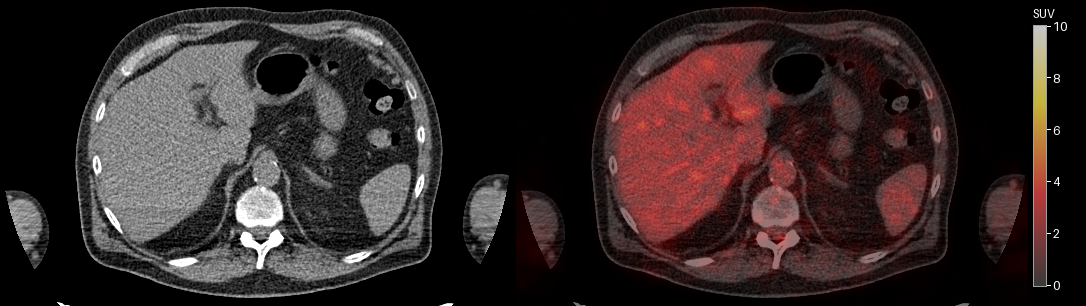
18F-FDG PET/CT, axial view; left: CT; right: fused PET/CT.
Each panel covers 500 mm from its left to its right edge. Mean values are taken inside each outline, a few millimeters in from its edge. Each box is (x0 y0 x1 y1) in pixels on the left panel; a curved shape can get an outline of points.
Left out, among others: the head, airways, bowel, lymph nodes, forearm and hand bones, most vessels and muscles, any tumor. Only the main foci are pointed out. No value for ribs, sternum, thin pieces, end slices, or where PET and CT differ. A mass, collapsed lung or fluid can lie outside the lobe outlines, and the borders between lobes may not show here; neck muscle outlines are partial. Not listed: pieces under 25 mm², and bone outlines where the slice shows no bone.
The slice passes through the abdomen.
Outlined structures:
Left adrenal: (301 164 327 185)
Liver: (101 40 257 240); mean SUV 2.5
Spleen: (360 164 410 234); mean SUV 1.8
Stomach with its contents: (252 50 345 131) and (315 134 336 156); mean SUV 0.2
Aorta: (252 158 279 185); mean SUV 2.2
IVC: (218 149 240 163); mean SUV 2.0
Portal or splenic vein: (203 114 211 123)
Left paraspinal muscles: (268 251 337 277); mean SUV 0.7
Right paraspinal muscles: (192 251 254 279); mean SUV 0.8
Vertebrae (parts of two levels): (238 210 280 225) and (271 229 282 239) and (241 232 250 239) and outline 271,238 282,240 265,252 262,266 258,268 257,249 253,246 243,245 241,241 251,240 262,244
Right ribs: (97 103 103 119) and (94 155 100 173) and (104 207 120 231) and (167 258 196 265)
Left ribs: (406 81 416 97) and (418 126 424 140) and (415 174 424 196) and (345 251 371 262)